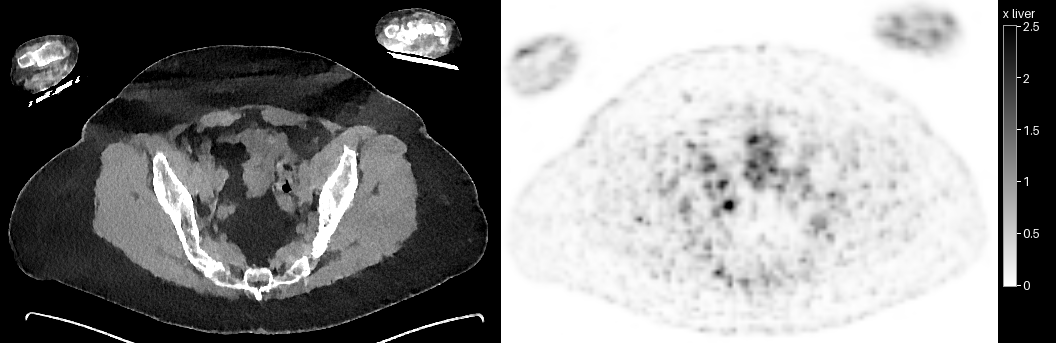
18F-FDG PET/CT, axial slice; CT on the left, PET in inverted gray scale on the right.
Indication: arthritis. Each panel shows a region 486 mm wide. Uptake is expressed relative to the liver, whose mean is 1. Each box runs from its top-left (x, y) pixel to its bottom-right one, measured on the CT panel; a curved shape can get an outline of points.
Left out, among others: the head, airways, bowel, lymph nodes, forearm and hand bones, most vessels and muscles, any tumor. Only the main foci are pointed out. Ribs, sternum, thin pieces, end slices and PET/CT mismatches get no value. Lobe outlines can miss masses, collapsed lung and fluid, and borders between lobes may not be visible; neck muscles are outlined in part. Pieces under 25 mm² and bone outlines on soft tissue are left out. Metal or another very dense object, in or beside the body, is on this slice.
Pelvic level.
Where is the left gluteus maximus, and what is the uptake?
Outline (409, 207) (413, 213) (413, 226) (387, 254) (328, 283) (311, 288) (304, 286) (304, 282) (341, 253); mean uptake 0.2 times the liver's.
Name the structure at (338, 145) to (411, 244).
Left gluteus medius, mean uptake 0.2 times the liver's.
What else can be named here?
Left iliopsoas: (306, 129) to (359, 186); mean uptake 0.2 times the liver's
Sacrum: outline (301, 260) (306, 260) (307, 274) (295, 282) (281, 283) (262, 292) (261, 300) (246, 289) (219, 285) (207, 275) (215, 263) (238, 280) (247, 270) (255, 269) (283, 276); mean uptake 0.7 times the liver's
Right ilium: outline (156, 154) (165, 157) (172, 173) (185, 184) (191, 195) (198, 248) (209, 258) (209, 265) (201, 263) (199, 266) (189, 259) (172, 220) (153, 191) (153, 158); mean uptake 0.6 times the liver's
Right gluteus minimus: outline (135, 155) (142, 156) (145, 161) (146, 181) (170, 224) (161, 220) (134, 191) (129, 180) (129, 165); mean uptake 0.2 times the liver's
Right external iliac artery: (197, 153) to (211, 175)
Left gluteus minimus: (348, 147) to (373, 212); mean uptake 0.3 times the liver's
Right iliac vein: (200, 175) to (213, 201)
Left external iliac vein: (298, 179) to (310, 201)
Left ilium: (313, 149) to (357, 256); mean uptake 0.5 times the liver's
Right gluteus maximus: outline (115, 227) (142, 233) (155, 249) (184, 269) (210, 279) (219, 291) (198, 291) (147, 268) (104, 234) (103, 228); mean uptake 0.2 times the liver's
Right gluteus medius: (98, 159) to (180, 254); mean uptake 0.3 times the liver's
Right iliopsoas: (147, 139) to (202, 191); mean uptake 0.4 times the liver's
Left external iliac artery: (298, 161) to (308, 178)
Further areas of uptake in the abdomen or pelvis: (223, 201) to (231, 208); peak over 2.5 x liver, where the scale ends.